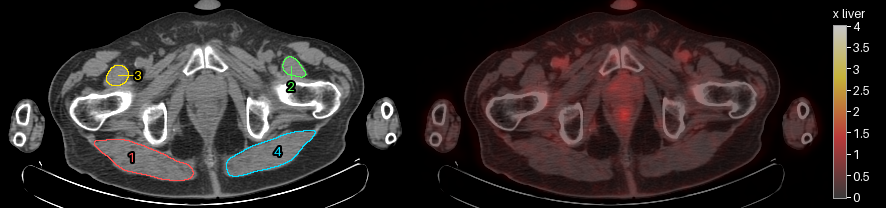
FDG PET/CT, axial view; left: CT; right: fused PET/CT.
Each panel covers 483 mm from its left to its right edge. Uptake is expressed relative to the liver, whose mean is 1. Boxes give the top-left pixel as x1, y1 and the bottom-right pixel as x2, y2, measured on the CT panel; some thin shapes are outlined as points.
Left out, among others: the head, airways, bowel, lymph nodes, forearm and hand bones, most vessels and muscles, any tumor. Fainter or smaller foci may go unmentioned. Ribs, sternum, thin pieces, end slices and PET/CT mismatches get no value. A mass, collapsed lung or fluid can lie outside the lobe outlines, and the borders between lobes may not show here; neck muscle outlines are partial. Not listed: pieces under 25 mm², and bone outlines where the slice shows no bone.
The slice passes through the pelvis.
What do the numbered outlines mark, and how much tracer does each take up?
1: right gluteus maximus, mean uptake 0.3 times the liver's
2: left iliopsoas, mean uptake 0.3 times the liver's
3: right iliopsoas, mean uptake 0.3 times the liver's
4: left gluteus maximus, mean uptake 0.2 times the liver's
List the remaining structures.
Left femoral artery: x1=266 y1=51 x2=272 y2=57
Right femoral artery: x1=135 y1=58 x2=142 y2=65
Left ischium: x1=246 y1=98 x2=270 y2=139; mean uptake 0.3 times the liver's
Left pubic bone: x1=205 y1=46 x2=227 y2=71; mean uptake 0.4 times the liver's
Right ischium: x1=141 y1=103 x2=166 y2=144; mean uptake 0.2 times the liver's
Right pubic body: x1=183 y1=48 x2=203 y2=75; mean uptake 0.5 times the liver's
Left femur: x1=276 y1=81 x2=340 y2=118; mean uptake 0.2 times the liver's
Right femur: x1=70 y1=91 x2=132 y2=130; mean uptake 0.2 times the liver's